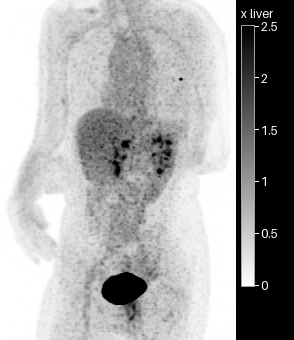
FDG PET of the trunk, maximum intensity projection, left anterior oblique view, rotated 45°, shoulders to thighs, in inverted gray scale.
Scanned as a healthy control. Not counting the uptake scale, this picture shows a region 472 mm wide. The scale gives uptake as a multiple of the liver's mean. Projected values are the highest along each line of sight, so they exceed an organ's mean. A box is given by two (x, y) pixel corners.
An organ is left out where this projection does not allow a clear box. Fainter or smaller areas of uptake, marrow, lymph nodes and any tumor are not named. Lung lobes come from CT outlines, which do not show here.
| Structure | Location | Uptake |
|---|---|---|
| liver | (72, 109)-(137, 186) | projected value about 1.3 x the liver's mean |
| left kidney | (143, 130)-(177, 184) | peak above 2.5 times the liver's mean, the top of the scale |
| right kidney | (104, 132)-(134, 183) | peak above 2.5 times the liver's mean, the top of the scale |
| urinary bladder | (100, 271)-(148, 305) | peak above 2.5 times the liver's mean, the top of the scale |